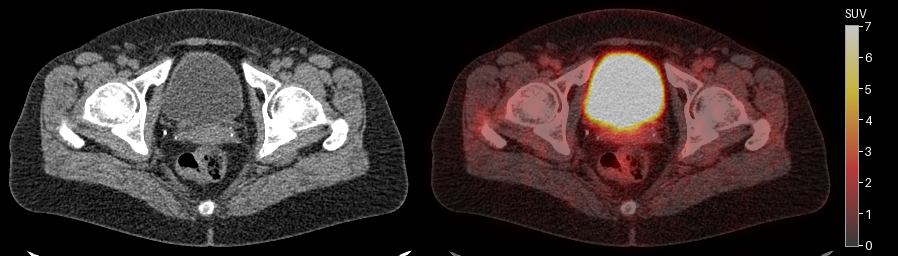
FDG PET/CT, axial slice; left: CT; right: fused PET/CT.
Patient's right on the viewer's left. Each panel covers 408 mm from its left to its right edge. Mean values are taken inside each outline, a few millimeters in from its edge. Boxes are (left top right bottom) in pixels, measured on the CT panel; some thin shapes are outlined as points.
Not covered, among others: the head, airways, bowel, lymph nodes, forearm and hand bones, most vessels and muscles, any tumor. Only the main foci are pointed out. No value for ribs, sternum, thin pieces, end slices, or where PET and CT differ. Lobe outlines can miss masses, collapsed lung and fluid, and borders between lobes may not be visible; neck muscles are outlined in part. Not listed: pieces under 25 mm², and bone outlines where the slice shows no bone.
Pelvis.
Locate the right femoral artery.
At (117 56 126 64).
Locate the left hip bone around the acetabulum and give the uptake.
Outline 243,62 279,82 268,107 281,124 296,133 265,157 257,157 264,143 264,96 244,77; SUVmean 1.0.
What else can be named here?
Left femoral artery: (281 58 293 67)
Right gluteus maximus: outline 49,142 74,153 105,156 150,175 179,198 182,214 177,217 164,214 109,184 55,174 46,161; SUVmean 0.6
Right gluteus medius: (41 98 62 137); SUVmean 1.1
Left femur: (271 86 348 149); SUVmean 0.9
Left gluteus maximus: (227 145 363 215); SUVmean 0.7
Coccyx or lowest sacrum: (198 201 213 214)
Right femoral vein: (129 59 139 69)
Right iliopsoas: (90 62 116 77); SUVmean 0.8
Left femoral vein: (269 59 282 70)
Urinary bladder: (164 53 242 125); peak above SUV 7, the top of the scale
Left iliopsoas: (292 64 322 95); SUVmean 0.9
Right hip bone around the acetabulum: outline 167,59 173,59 168,75 162,83 152,84 143,99 146,154 138,154 112,128 125,122 140,107 137,93 127,82; SUVmean 1.0
Right femur: (78 82 136 127) and (59 120 82 146); SUVmean 1.0